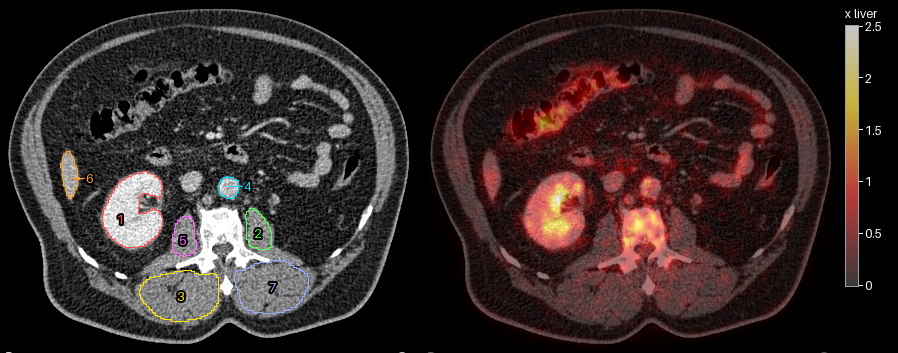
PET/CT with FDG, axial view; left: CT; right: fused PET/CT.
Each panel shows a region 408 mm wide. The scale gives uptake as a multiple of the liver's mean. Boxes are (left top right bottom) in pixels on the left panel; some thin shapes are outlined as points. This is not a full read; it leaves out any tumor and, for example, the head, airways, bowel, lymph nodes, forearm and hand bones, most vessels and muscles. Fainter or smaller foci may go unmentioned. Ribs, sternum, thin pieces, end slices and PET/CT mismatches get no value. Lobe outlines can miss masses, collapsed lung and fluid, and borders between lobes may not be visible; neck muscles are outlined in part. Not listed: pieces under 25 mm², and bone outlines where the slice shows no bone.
The slice passes through the abdomen.
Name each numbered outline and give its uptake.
1: right kidney, mean uptake 1.1 times the liver's
2: left psoas, mean uptake 0.3 times the liver's
3: right deep back muscles, mean uptake 0.2 times the liver's
4: aorta, mean uptake 0.9 times the liver's
5: right psoas, mean uptake 0.3 times the liver's
6: liver
7: left deep back muscles, mean uptake 0.3 times the liver's
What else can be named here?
Inferior vena cava: (182 171 201 192); mean uptake 0.5 times the liver's
Vertebrae (parts of two levels): outline 219,208 236,211 241,222 242,246 268,261 249,258 243,266 238,256 226,258 234,249 230,241 217,241 210,248 216,258 208,260 205,272 196,262 177,267 202,252 200,228 203,213 and (220 277 231 293); mean uptake 1.1 times the liver's
Right ribs: (78 247 96 266) and (115 273 125 278)
Left ribs: (359 205 371 227) and (332 248 341 255)
On PET there is increased uptake at (132 192 140 206), in or next to the right kidney (peak above 2.5 times the liver's mean, the top of the scale).